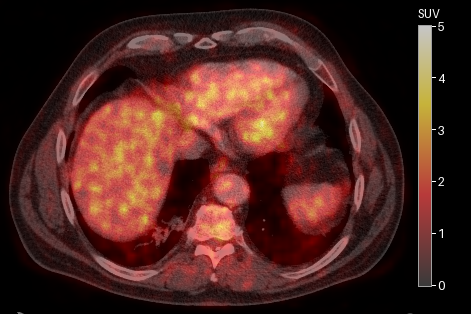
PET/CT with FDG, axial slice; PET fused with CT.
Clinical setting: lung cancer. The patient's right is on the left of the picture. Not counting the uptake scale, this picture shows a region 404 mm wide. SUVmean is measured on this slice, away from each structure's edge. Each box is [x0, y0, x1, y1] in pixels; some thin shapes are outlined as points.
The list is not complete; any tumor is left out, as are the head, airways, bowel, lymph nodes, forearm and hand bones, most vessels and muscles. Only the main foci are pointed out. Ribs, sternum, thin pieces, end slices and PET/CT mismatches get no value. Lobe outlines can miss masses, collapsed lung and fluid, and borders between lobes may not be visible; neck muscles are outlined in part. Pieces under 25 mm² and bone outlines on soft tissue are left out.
Level of the lung bases and upper abdomen.
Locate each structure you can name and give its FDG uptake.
Anatomy and uptake:
- Liver: [71, 99, 177, 236]; SUVmean 2.1
- Left lower lobe: [246, 153, 347, 264] and [348, 157, 351, 167]; SUVmean 0.6, well below the liver
- Right lower lobe: outline 77,213 94,234 107,241 121,242 124,248 126,242 137,238 167,238 172,231 180,234 159,260 129,266 112,260 92,244 and [158, 159, 208, 221]; SUVmean 0.6, well below the liver
- Right middle lobe: outline 118,67 126,68 133,75 124,76 111,89 101,90 80,110 81,100 89,88 106,71
- Left upper lobe: [317, 87, 347, 149]; SUVmean 0.2, well below the liver
- Spleen: [284, 184, 336, 221]; SUVmean 1.7, below the liver
- Myocardium: [231, 76, 310, 152]; SUVmean 1.8, similar to the liver
- Right atrium: [171, 90, 216, 132]; SUVmean 2.1, similar to the liver
- Left ventricle: [249, 88, 299, 135]; SUVmean 2.2, similar to the liver
- Right ventricle: [189, 59, 293, 118]; SUVmean 1.9, similar to the liver
- Aorta: [214, 174, 248, 204]; SUVmean 1.5, below the liver
- Inferior vena cava: [177, 131, 207, 158]; SUVmean 1.3, below the liver
- Left deep back muscles: [220, 257, 270, 287]; SUVmean 1.0
- Right deep back muscles: [160, 257, 210, 289]; SUVmean 0.9
- Sternum: [195, 38, 215, 48]
- Vertebrae (parts of two levels): [192, 207, 237, 240] and [195, 247, 233, 266] and [211, 274, 216, 281]; SUVmean 2.2
- Right ribs: [72, 73, 94, 104] and [57, 131, 65, 163] and [61, 191, 73, 224] and [188, 232, 194, 242] and outline 97,257 102,257 127,270 160,270 142,280 131,280 106,269
- Left ribs: [314, 65, 337, 92] and [349, 120, 359, 152] and [354, 176, 362, 210] and [236, 232, 251, 253] and outline 346,237 347,243 344,247 319,269 297,278 281,275 311,267